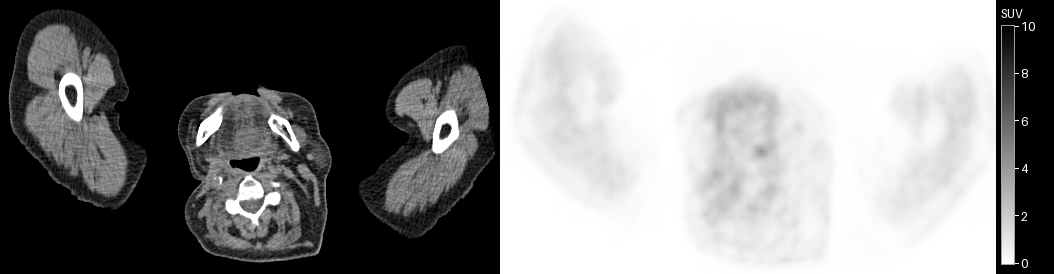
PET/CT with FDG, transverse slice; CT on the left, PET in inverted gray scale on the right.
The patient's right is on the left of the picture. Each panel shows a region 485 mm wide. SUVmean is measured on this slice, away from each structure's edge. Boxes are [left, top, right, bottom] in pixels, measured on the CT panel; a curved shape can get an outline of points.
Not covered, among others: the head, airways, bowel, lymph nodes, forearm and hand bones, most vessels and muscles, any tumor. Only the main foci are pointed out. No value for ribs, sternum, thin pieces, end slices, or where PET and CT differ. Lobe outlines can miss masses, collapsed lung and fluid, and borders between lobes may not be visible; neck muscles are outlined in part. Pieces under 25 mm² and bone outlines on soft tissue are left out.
Level of the middle cervical spine.
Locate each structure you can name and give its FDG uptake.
[{"structure": "left humerus", "location": "[433, 108, 457, 153]", "uptake": "SUVmean about 1.0"}, {"structure": "right humerus", "location": "[59, 71, 82, 122]", "uptake": "SUVmean about 1.1"}, {"structure": "cervical vertebrae (parts of two levels)", "location": "[239, 177, 261, 196] and [272, 183, 278, 186] and [255, 190, 263, 197] and outline 273,192 278,193 278,199 270,200 269,202 272,203 268,202 258,213 257,225 253,223 251,217 241,212 230,212 225,206 228,200 237,201 244,212 254,215 264,205 268,193 and [238, 193, 247, 199]", "uptake": "SUVmean about 1.2"}]